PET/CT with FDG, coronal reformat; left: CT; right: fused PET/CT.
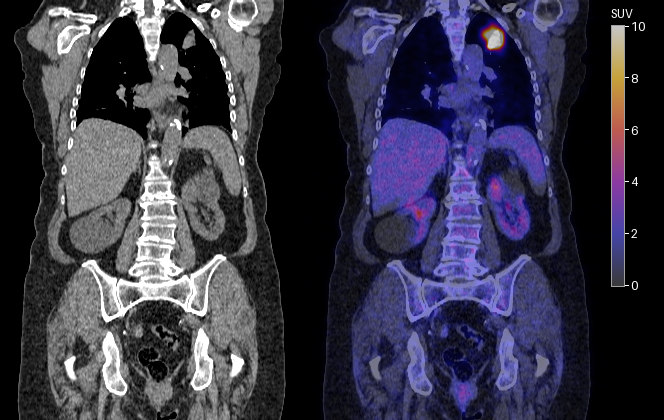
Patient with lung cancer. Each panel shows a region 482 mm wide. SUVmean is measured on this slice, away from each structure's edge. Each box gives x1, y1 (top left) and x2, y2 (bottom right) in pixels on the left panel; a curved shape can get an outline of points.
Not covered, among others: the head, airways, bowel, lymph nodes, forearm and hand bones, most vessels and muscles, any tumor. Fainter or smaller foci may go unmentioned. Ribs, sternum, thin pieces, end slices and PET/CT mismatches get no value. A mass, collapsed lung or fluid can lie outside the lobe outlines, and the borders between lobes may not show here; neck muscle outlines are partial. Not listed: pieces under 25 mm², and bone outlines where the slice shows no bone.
The plane lies in the back part of the trunk.
Outlined structures:
- Right adrenal gland: x1=132 y1=159 x2=140 y2=173
- Left kidney: x1=181 y1=172 x2=224 y2=239; SUVmean 2.2, similar to the liver
- Right kidney: x1=87 y1=199 x2=130 y2=245; SUVmean 1.8, below the liver
- Liver: x1=65 y1=118 x2=140 y2=215; SUVmean 2.4
- Left lower lobe: x1=178 y1=81 x2=230 y2=134 and x1=176 y1=77 x2=179 y2=85; SUVmean 0.8, well below the liver
- Right lower lobe: x1=76 y1=84 x2=148 y2=138 and x1=119 y1=69 x2=149 y2=85; SUVmean 0.8, well below the liver
- Right middle lobe: outline 105,88 106,91 104,93 98,93 97,95 90,96 86,100 80,100 82,98 82,94 88,94 89,92 97,92 98,90 104,90
- Left upper lobe: x1=161 y1=13 x2=226 y2=93; SUVmean 0.6, well below the liver
- Right upper lobe: x1=82 y1=17 x2=146 y2=93; SUVmean 0.5, well below the liver
- Pancreas: x1=206 y1=169 x2=212 y2=175
- Spleen: x1=184 y1=126 x2=240 y2=194; SUVmean 2.2, similar to the liver
- Left atrium: x1=148 y1=96 x2=156 y2=102
- Aorta: x1=161 y1=116 x2=180 y2=166 and x1=159 y1=45 x2=177 y2=81; SUVmean 1.9, below the liver
- Pulmonary artery: x1=178 y1=67 x2=189 y2=78
- Left gluteus maximus: x1=246 y1=324 x2=254 y2=361
- Right gluteus maximus: x1=49 y1=319 x2=61 y2=363 and x1=67 y1=390 x2=79 y2=408 and x1=57 y1=379 x2=62 y2=385; SUVmean 0.8
- Left gluteus medius: x1=209 y1=262 x2=249 y2=350; SUVmean 1.0
- Right gluteus medius: x1=60 y1=268 x2=97 y2=336; SUVmean 0.9
- Left psoas: x1=176 y1=202 x2=193 y2=263; SUVmean 0.9
- Right psoas: x1=117 y1=206 x2=138 y2=267; SUVmean 1.0
- Left ilium: x1=187 y1=255 x2=224 y2=316; SUVmean 1.9
- Left hip bone: x1=190 y1=328 x2=211 y2=389; SUVmean 1.5
- Right ilium: outline 93,259 102,272 108,276 116,277 114,293 116,294 121,316 115,316 111,320 106,321 102,316 100,287 96,277 87,267 82,265 82,262 92,261; SUVmean 1.7
- Right hip bone: x1=102 y1=332 x2=126 y2=395; SUVmean 1.4
- Sacrum: x1=117 y1=276 x2=191 y2=314; SUVmean 1.7
- Left clavicle: x1=197 y1=4 x2=208 y2=12
- Right clavicle: x1=67 y1=11 x2=95 y2=23; SUVmean 1.1
- Left femur: x1=230 y1=354 x2=242 y2=376
- Right femur: x1=65 y1=356 x2=74 y2=380
- Left humerus: x1=228 y1=0 x2=256 y2=27; SUVmean 0.5
- Left scapula: x1=228 y1=19 x2=241 y2=31 and x1=211 y1=7 x2=219 y2=18
- Right scapula: x1=57 y1=22 x2=89 y2=53 and x1=49 y1=7 x2=67 y2=18; SUVmean 1.2
- Vertebrae (parts of 12 levels): x1=125 y1=0 x2=142 y2=6 and x1=152 y1=0 x2=163 y2=5 and x1=155 y1=4 x2=163 y2=14 and x1=129 y1=6 x2=142 y2=16 and x1=141 y1=19 x2=160 y2=33 and x1=143 y1=34 x2=158 y2=46 and x1=147 y1=47 x2=158 y2=59 and x1=151 y1=144 x2=155 y2=147 and x1=151 y1=154 x2=156 y2=158 and x1=145 y1=161 x2=166 y2=179 and x1=141 y1=182 x2=174 y2=200 and x1=140 y1=201 x2=175 y2=218 and x1=139 y1=223 x2=175 y2=243 and x1=136 y1=242 x2=171 y2=261 and x1=129 y1=262 x2=181 y2=278; SUVmean 2.2
- Right ribs: x1=119 y1=7 x2=129 y2=16 and x1=136 y1=19 x2=139 y2=25 and x1=98 y1=22 x2=109 y2=35 and x1=88 y1=49 x2=92 y2=57 and x1=81 y1=67 x2=84 y2=78 and x1=76 y1=84 x2=80 y2=93 and x1=72 y1=97 x2=77 y2=106 and x1=70 y1=109 x2=74 y2=117 and x1=71 y1=122 x2=75 y2=130 and x1=68 y1=139 x2=71 y2=147 and x1=62 y1=165 x2=64 y2=173 and x1=61 y1=195 x2=64 y2=203
- Left ribs: x1=173 y1=0 x2=181 y2=6 and x1=166 y1=4 x2=174 y2=8 and x1=161 y1=17 x2=163 y2=23 and x1=192 y1=19 x2=203 y2=29 and x1=209 y1=39 x2=215 y2=48 and x1=220 y1=56 x2=224 y2=66 and x1=225 y1=71 x2=230 y2=80 and x1=228 y1=84 x2=232 y2=91 and x1=230 y1=96 x2=234 y2=104 and x1=230 y1=111 x2=234 y2=121 and x1=233 y1=129 x2=236 y2=140 and x1=239 y1=156 x2=242 y2=164 and x1=243 y1=187 x2=246 y2=196
On PET there is increased uptake at x1=186 y1=182 x2=192 y2=190, in or next to the left kidney (peak SUV 5.1 in this picture). On PET there is increased uptake at x1=110 y1=208 x2=117 y2=218, in or next to the right kidney (peak SUV 5.9 in this picture).
Focal uptake in the left lung field, in or next to the left upper lobe, at x1=175 y1=22 x2=200 y2=50: peak above SUV 10, the top of the scale.